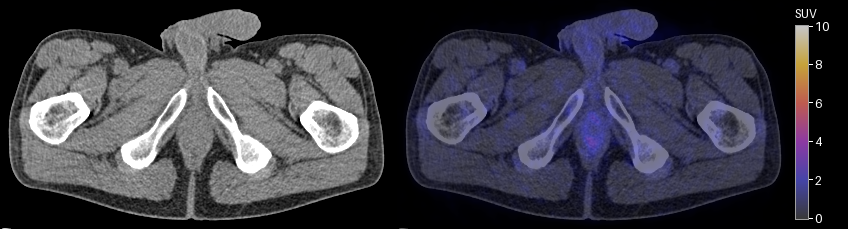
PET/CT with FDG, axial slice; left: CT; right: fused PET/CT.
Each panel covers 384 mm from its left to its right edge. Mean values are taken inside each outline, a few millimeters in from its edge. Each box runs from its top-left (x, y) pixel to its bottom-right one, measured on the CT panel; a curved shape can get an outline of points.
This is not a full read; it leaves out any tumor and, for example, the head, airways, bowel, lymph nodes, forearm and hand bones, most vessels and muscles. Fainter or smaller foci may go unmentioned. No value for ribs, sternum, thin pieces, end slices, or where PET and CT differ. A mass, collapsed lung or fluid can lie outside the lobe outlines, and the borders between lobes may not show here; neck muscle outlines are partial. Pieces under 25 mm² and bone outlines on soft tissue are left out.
The slice passes through the pelvis.
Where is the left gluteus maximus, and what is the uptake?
At (212, 152) to (362, 202); SUVmean 0.4.
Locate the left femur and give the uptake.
At (300, 101) to (358, 152); SUVmean 0.6.
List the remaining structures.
Left iliopsoas: (290, 77) to (314, 102); SUVmean 0.5
Left inferior pubic (ischiopubic) ramus and ischium: outline (207, 88) (222, 98) (240, 133) (259, 141) (271, 154) (266, 164) (254, 173) (238, 167) (237, 149) (210, 108); SUVmean 0.8
Right gluteus maximus: (24, 140) to (174, 197); SUVmean 0.5
Right iliopsoas: (76, 68) to (106, 96); SUVmean 0.6
Right inferior pubic (ischiopubic) ramus and ischium: outline (181, 89) (185, 89) (185, 102) (160, 135) (152, 161) (140, 168) (127, 164) (121, 153) (123, 145) (146, 134) (173, 95); SUVmean 0.9
Right femur: (28, 92) to (89, 144); SUVmean 0.5